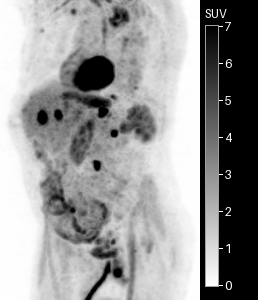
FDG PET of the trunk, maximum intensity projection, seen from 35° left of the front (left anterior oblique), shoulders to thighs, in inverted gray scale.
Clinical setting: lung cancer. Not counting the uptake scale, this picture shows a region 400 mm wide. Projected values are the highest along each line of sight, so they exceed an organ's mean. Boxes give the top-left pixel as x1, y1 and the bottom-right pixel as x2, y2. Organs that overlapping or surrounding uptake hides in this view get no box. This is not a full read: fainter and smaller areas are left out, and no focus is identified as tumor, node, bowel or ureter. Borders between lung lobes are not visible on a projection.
Organs that stand out:
Heart: x1=56 y1=47 x2=115 y2=96; peak above the display maximum of SUV 7
Liver: x1=17 y1=83 x2=101 y2=159; around SUV 3.4 as projected
Left kidney: x1=121 y1=104 x2=158 y2=144; SUV up to 6.1 here
Right kidney: x1=63 y1=113 x2=98 y2=177; SUV up to 6.6 here
Bladder: x1=86 y1=239 x2=120 y2=278; peak above the display maximum of SUV 7
There is a focus of increased uptake over the spine (peak above the display maximum of SUV 7), at x1=96 y1=107 x2=111 y2=119. There is a focus of increased uptake over the spine (peak above the display maximum of SUV 7), at x1=91 y1=160 x2=102 y2=171. There is a focus of increased uptake over the spine (peak above the display maximum of SUV 7), at x1=109 y1=128 x2=119 y2=138. A focus of increased uptake lies in the region below the hip bones, right of the midline, at x1=83 y1=277 x2=107 y2=299; peak above the display maximum of SUV 7. A focus of increased uptake lies over the spine, at x1=108 y1=7 x2=130 y2=27; peak above the display maximum of SUV 7. Focal uptake over the spine, at x1=109 y1=94 x2=117 y2=99: SUV up to 6.4 here. Uptake next to a vertebra can come from degenerative change or muscle, though infection, inflammation or a tumor can look alike.
Further areas of uptake project over the abdomen or pelvis at x1=46 y1=184 x2=76 y2=216, x1=35 y1=107 x2=49 y2=126, x1=111 y1=258 x2=124 y2=279, x1=71 y1=216 x2=87 y2=234, x1=93 y1=200 x2=108 y2=221 and x1=83 y1=230 x2=99 y2=243; highest among them: peak above the display maximum of SUV 7.